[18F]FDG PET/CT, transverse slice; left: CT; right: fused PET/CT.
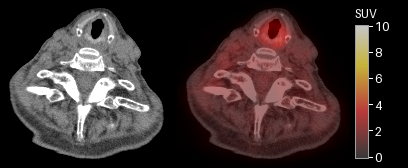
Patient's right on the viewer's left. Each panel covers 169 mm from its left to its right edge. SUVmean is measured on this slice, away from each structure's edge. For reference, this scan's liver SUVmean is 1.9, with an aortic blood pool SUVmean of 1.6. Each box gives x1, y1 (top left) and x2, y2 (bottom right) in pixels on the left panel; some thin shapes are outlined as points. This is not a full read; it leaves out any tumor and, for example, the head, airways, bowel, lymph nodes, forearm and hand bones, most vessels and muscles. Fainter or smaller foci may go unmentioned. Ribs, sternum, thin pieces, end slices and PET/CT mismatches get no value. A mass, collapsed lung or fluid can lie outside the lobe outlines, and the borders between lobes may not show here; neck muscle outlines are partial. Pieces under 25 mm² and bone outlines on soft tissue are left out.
Level of the thoracic inlet.
Structures:
Left deep back muscles: x1=86 y1=112 x2=105 y2=142; SUVmean about 1.1
Right deep back muscles: x1=53 y1=103 x2=74 y2=136; SUVmean about 1.1
Vertebrae (parts of four levels): x1=80 y1=47 x2=97 y2=54 and x1=61 y1=53 x2=112 y2=71 and x1=52 y1=73 x2=77 y2=99 and x1=90 y1=78 x2=114 y2=100 and x1=47 y1=89 x2=63 y2=102 and x1=92 y1=93 x2=117 y2=108 and x1=76 y1=104 x2=92 y2=139; SUVmean about 1.7
Right ribs: x1=36 y1=70 x2=51 y2=77 and x1=26 y1=87 x2=51 y2=96
Left ribs: x1=119 y1=80 x2=134 y2=89 and x1=115 y1=97 x2=149 y2=111
There is a focus of increased uptake in the lower neck, near the midline (peak SUV 4.1 in this picture), at x1=82 y1=23 x2=110 y2=47.